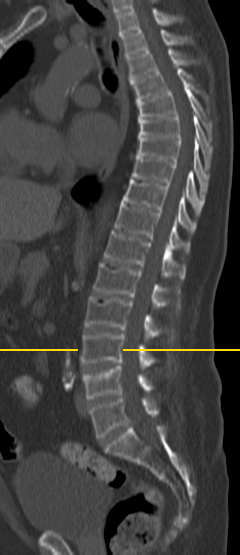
Sagittal CT along the spine; the yellow line, broken over the vertebra, marks the level of the next picture.
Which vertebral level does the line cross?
The slice is at L3.
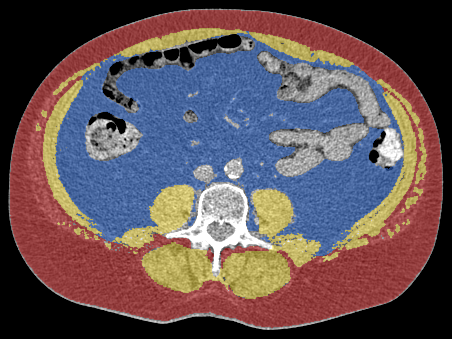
Axial CT, soft-tissue window, with three tissues tinted.
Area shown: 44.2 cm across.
Body composition at L3:
Red: subcutaneous fat, 371 cm²
Yellow: skeletal muscle, 172 cm²
Blue: visceral fat, 359 cm²